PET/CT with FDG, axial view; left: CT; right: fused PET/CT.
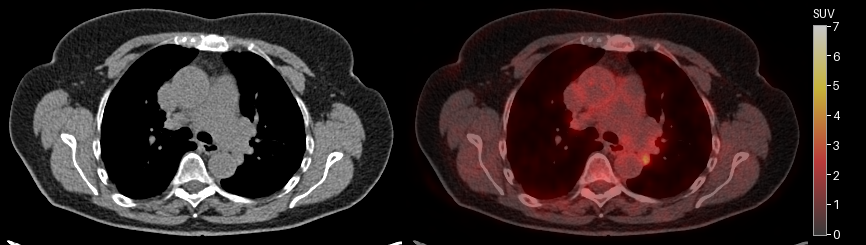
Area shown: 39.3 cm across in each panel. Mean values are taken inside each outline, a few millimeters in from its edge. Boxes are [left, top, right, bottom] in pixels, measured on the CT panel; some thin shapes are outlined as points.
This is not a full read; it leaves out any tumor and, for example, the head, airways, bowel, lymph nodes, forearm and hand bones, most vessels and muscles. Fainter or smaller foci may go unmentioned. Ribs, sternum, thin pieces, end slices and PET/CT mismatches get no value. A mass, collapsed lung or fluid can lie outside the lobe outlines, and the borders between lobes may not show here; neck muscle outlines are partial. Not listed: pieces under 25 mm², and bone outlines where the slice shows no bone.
Thoracic level.
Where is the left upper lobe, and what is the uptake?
At [224, 53, 304, 190]; SUVmean about 0.6.
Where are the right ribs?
At [97, 93, 107, 128] and [93, 142, 100, 159] and [97, 170, 107, 184] and [113, 194, 135, 205].
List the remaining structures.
Left ribs: [258, 49, 272, 64] and [296, 99, 307, 125] and [307, 137, 312, 153] and [301, 159, 309, 172] and [279, 177, 298, 196] and [212, 183, 249, 202]
Right upper lobe: [101, 45, 197, 196]; SUVmean about 0.6
Right deep back muscles: [158, 199, 189, 215]; SUVmean about 1.0
Sternum: [198, 35, 227, 51]
Right scapula: outline 62,134 71,135 75,139 75,161 86,179 95,188 96,193 75,166 72,149 62,139
Left scapula: outline 333,152 339,152 342,155 328,168 325,178 291,206 296,197 305,193 322,178 327,158
Left lower lobe: [221, 166, 272, 196]
Vertebra: [178, 154, 209, 182] and [176, 190, 213, 205]; SUVmean about 1.9
Left deep back muscles: [201, 197, 235, 215]; SUVmean about 0.9
Pulmonary artery: [190, 76, 246, 153]; SUVmean about 1.4
Aorta: [176, 66, 207, 101] and [208, 151, 238, 178]; SUVmean about 1.6
Right lower lobe: outline 184,142 193,142 195,147 181,154 177,169 166,187 155,195 151,194 151,190 153,192 157,189 153,189 154,180 167,164 168,157 and [119, 190, 135, 196]